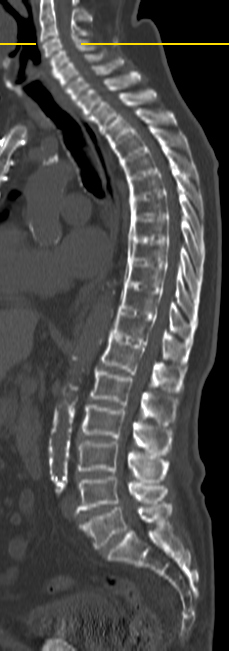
The yellow line on this side view shows where the following axial slice lies.
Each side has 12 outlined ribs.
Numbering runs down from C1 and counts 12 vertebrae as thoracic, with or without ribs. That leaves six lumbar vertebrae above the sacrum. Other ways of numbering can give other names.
The line crosses the C4 vertebral body.
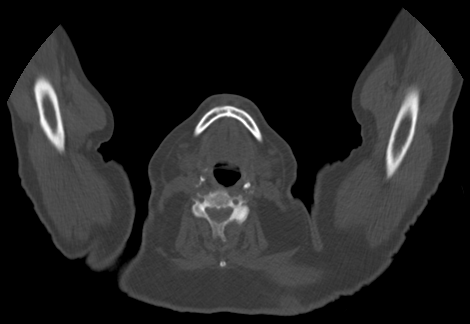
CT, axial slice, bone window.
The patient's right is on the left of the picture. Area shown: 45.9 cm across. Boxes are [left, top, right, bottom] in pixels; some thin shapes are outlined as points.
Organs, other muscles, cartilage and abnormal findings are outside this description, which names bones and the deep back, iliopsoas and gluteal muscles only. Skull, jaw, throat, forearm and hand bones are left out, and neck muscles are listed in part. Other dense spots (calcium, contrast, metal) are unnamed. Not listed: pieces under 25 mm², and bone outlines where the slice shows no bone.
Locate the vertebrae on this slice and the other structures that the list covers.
[{"structure": "C4 vertebra", "location": "[192, 191, 248, 241]"}, {"structure": "left humerus", "location": "[385, 84, 419, 179]"}, {"structure": "right humerus", "location": "[34, 74, 64, 154]"}]